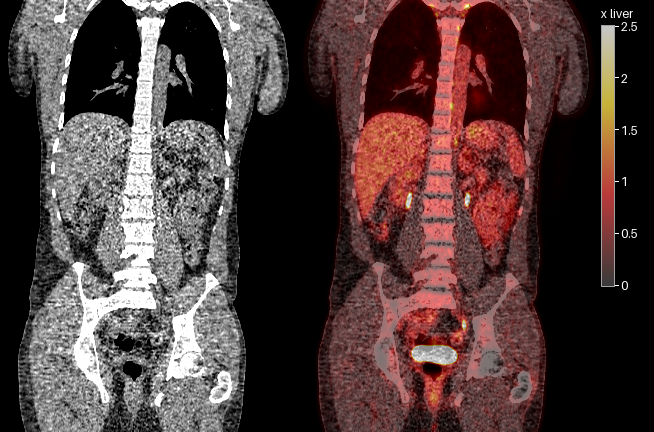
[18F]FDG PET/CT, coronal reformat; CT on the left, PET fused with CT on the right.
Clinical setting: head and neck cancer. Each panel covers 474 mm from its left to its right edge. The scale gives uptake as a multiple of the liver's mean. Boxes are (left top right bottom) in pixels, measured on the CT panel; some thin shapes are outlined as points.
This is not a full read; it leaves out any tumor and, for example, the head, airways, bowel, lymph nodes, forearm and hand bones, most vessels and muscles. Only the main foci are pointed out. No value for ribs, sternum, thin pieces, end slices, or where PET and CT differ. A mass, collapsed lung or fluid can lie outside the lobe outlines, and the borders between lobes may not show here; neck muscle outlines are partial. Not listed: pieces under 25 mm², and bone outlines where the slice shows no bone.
The plane lies in the middle of the trunk.
The left adrenal gland is at (162 149 166 154). The right adrenal gland is at (117 151 123 162). The left kidney is at (175 167 186 182). Right kidney: (89 167 117 195) and (99 199 102 203). Liver, (56 114 127 219), mean uptake on this slice 1.0 times the whole liver's mean. Left lower lobe, (162 70 224 137) and (169 50 177 72) and (159 41 165 44), mean uptake 0.3 times the liver's. Right lower lobe (63 44 139 125): mean uptake 0.3 times the liver's. Right middle lobe: (70 60 102 69). Left upper lobe (159 3 225 85): mean uptake 0.2 times the liver's. Right upper lobe, (70 0 138 62), mean uptake 0.2 times the liver's. Spleen outline 187,122 207,127 217,139 219,150 221,151 221,176 215,176 209,169 208,163 200,153 204,139 198,132 182,125 182,123: mean uptake 0.8 times the liver's. Stomach (163 123 197 150): mean uptake 1.0 times the liver's. The aorta is at (150 45 169 144), mean uptake 0.8 times the liver's. Left gluteus maximus (200 414 219 431): mean uptake 0.2 times the liver's. Right gluteus maximus (31 332 70 431): mean uptake 0.2 times the liver's. Left gluteus medius, (200 287 236 367), mean uptake 0.3 times the liver's. Right gluteus medius (35 268 77 346): mean uptake 0.2 times the liver's. Left gluteus minimus, (194 315 214 365), mean uptake 0.3 times the liver's. The right gluteus minimus is at (76 319 80 328). Left psoas (153 189 180 285): mean uptake 0.2 times the liver's. Left iliopsoas, (170 278 202 311), mean uptake 0.2 times the liver's. The right psoas is at (98 195 122 263), mean uptake 0.2 times the liver's. The right iliopsoas is at (84 269 100 293), mean uptake 0.2 times the liver's. Left ilium and acetabulum outline 207,274 213,275 217,285 201,300 192,315 192,331 194,342 200,350 199,355 186,356 181,360 180,365 185,373 183,377 166,380 168,362 170,361 175,339 173,316 178,313 184,313 193,305 203,292: mean uptake 0.4 times the liver's. Left ischium at (153 392 161 406). The right ilium, acetabulum and ischium are at outline 76,262 83,264 84,292 89,299 94,299 95,297 97,300 98,320 92,329 92,339 98,360 99,378 108,397 105,403 101,400 98,387 88,380 85,373 78,367 74,355 74,347 81,333 84,314 78,278 72,266, mean uptake 0.4 times the liver's. Sacrum (98 287 156 315): mean uptake 0.7 times the liver's. The left femur is at (179 353 203 377) and (209 370 230 403), mean uptake 0.1 times the liver's. Left scapula at outline 223,0 227,0 231,20 237,23 238,25 238,28 236,30 232,30 231,28 228,18 228,9. The right scapula is at outline 63,0 68,0 66,1 64,7 64,18 62,22 55,22 54,16 62,12. Vertebrae (parts of 15 levels) (130 0 148 9) and (151 0 169 11) and (141 18 159 34) and (141 35 158 49) and (139 50 155 65) and (138 66 152 80) and (135 82 151 96) and (134 98 150 113) and (131 116 150 132) and (130 135 150 151) and (128 155 150 172) and (124 176 152 194) and (121 199 152 217) and (121 223 153 242) and (120 246 152 264) and (114 269 155 286): mean uptake 0.8 times the liver's. Right ribs: (88 0 95 6) and (123 0 130 5) and (137 19 139 25) and (71 29 75 40) and (65 54 69 65) and (62 75 66 82) and (60 92 63 102) and (59 113 62 128) and (53 139 57 151) and (51 163 53 172) and (52 189 53 197) and (57 214 59 219). The left ribs are at (170 0 180 5) and (211 15 219 30) and (160 19 163 25) and (223 48 227 61) and (227 73 230 84) and (226 94 230 106) and (224 122 227 138) and (226 152 228 164) and (225 179 228 188) and (220 206 221 213).
Increased uptake in or close to the right kidney lies at (106 193 111 207); peak over 2.5 x liver, where the scale ends.
There is a focus of increased uptake in the lower neck or upper chest, left of the midline, next to the spine and the left upper lobe (peak uptake 2.4 times the liver's mean), at (165 4 169 8). At the edge of a vertebra, degenerative change or muscle can take up FDG; infection, inflammation or a tumor can look the same.
There is increased uptake at (112 346 156 364) and (165 193 169 205) (highest among them: peak over 2.5 x liver, where the scale ends).